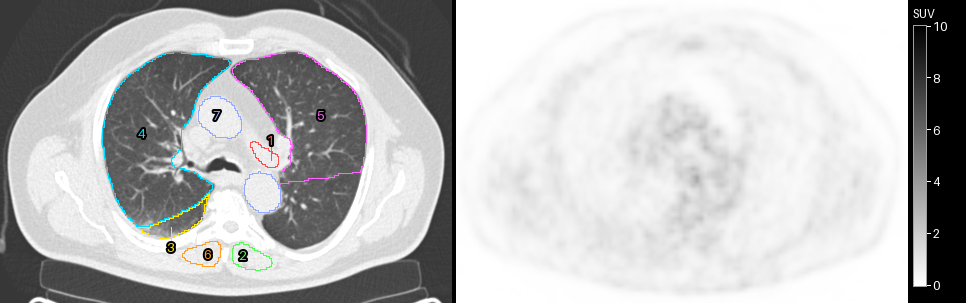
18F-FDG PET/CT, transverse slice (lung window); CT on the left, PET in inverted gray scale on the right.
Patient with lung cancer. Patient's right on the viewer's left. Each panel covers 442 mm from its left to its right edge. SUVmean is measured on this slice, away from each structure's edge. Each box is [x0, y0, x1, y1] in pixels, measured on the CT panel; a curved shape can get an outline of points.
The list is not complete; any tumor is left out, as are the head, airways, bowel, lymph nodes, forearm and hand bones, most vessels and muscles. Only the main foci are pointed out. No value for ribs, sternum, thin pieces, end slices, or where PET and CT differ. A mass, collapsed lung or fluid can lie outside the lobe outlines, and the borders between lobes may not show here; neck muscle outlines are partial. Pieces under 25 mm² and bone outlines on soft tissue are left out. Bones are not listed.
The slice passes through the chest.
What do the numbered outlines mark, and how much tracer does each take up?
1: pulmonary artery
2: left paraspinal muscles, mean SUV 0.8
3: lower lobe of the right lung
4: upper lobe of the right lung, mean SUV 0.5
5: upper lobe of the left lung, mean SUV 0.5
6: right paraspinal muscles, mean SUV 1.1
7: aorta, mean SUV 1.5
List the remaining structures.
Lower lobe of the left lung: [261, 173, 360, 249]; mean SUV 0.5